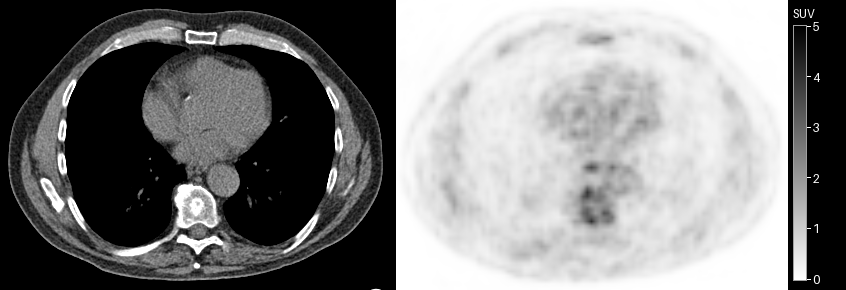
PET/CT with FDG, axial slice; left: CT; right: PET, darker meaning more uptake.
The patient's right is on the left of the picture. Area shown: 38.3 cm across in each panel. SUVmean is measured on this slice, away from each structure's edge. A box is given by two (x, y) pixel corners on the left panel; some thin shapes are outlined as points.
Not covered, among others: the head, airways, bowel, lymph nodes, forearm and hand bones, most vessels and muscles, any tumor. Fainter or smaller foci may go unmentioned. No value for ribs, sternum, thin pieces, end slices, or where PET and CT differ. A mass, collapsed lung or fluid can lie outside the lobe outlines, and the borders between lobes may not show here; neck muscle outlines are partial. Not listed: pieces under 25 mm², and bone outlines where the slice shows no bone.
Chest.
Left lower lobe, (224, 132)-(334, 245), SUVmean about 0.6. The right lower lobe is at (65, 126)-(184, 246), SUVmean about 0.6. Right middle lobe, (67, 42)-(183, 138), SUVmean about 0.4. Left upper lobe (219, 46)-(334, 146): SUVmean about 0.4. Myocardium outline (239, 69) (261, 73) (271, 96) (266, 125) (247, 142) (241, 142) (239, 138) (258, 115) (261, 105) (258, 86) (247, 78) (229, 102) (223, 105) (211, 102) (211, 96): SUVmean about 1.2. Left atrium, (176, 124)-(238, 163), SUVmean about 1.4. The right atrium is at (141, 81)-(181, 140), SUVmean about 1.2. The left ventricle is at (205, 79)-(260, 137), SUVmean about 1.4. Right ventricle, (171, 56)-(238, 97), SUVmean about 1.0. Aorta, (207, 164)-(240, 195) and (187, 106)-(197, 114), SUVmean about 1.6. The left deep back muscles are at (204, 247)-(246, 265), SUVmean about 0.6. Right deep back muscles, (150, 247)-(192, 266), SUVmean about 0.9. The right scapula is at (41, 179)-(63, 210). The sternum is at (183, 30)-(217, 43). The vertebra is at (176, 186)-(217, 228) and (178, 236)-(230, 252), SUVmean about 2.5. The right ribs are at (102, 39)-(121, 54) and (62, 81)-(75, 106) and (59, 121)-(66, 140) and (59, 153)-(66, 174) and (68, 198)-(86, 231) and (118, 223)-(178, 254). The left ribs are at (282, 44)-(300, 58) and (327, 87)-(338, 109) and (335, 129)-(341, 152) and (327, 169)-(335, 194) and (284, 215)-(317, 252).